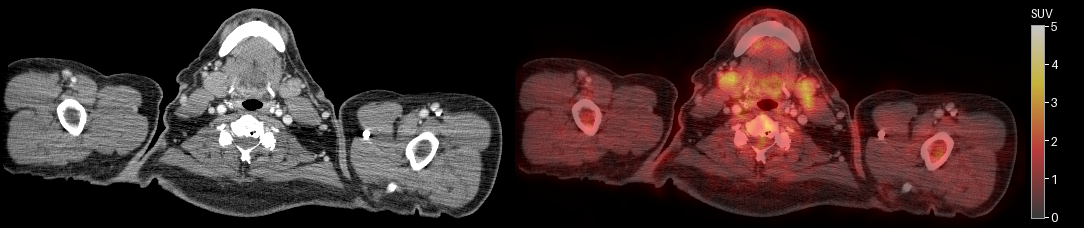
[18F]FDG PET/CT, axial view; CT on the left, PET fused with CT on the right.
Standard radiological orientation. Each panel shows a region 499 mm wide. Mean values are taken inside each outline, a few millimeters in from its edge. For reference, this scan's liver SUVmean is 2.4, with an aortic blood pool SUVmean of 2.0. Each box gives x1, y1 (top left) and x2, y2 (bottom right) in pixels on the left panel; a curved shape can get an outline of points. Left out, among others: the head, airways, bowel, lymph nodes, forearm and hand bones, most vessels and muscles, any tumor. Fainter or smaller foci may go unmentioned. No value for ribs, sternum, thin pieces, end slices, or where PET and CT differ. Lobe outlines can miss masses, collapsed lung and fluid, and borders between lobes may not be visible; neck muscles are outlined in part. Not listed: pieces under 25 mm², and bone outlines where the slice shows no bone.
Level of the middle cervical spine.
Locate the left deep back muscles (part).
At x1=257 y1=160 x2=268 y2=168.
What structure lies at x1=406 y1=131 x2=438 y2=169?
Left humerus, SUVmean 1.7.
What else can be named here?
Right humerus: x1=57 y1=98 x2=85 y2=135; SUVmean 1.5
Cervical vertebrae (parts of two levels): x1=232 y1=114 x2=261 y2=137 and x1=219 y1=130 x2=231 y2=144 and x1=261 y1=133 x2=275 y2=149 and x1=239 y1=148 x2=251 y2=163; SUVmean 2.3